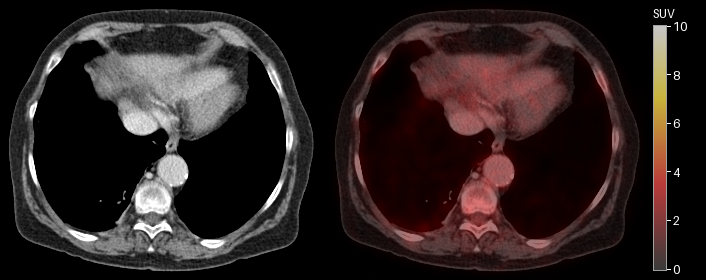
[18F]FDG PET/CT, axial slice; left: CT; right: fused PET/CT.
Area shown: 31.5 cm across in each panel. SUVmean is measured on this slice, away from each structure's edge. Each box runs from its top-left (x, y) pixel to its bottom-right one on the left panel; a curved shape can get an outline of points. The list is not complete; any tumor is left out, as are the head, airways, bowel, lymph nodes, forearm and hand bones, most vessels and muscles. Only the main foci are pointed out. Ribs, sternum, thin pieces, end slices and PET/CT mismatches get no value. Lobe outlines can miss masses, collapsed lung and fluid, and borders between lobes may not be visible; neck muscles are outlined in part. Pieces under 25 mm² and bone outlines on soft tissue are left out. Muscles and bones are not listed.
Level of the lung bases and upper abdomen.
Outlined structures:
Liver: (124, 55) to (185, 86)
Left lower lobe: (175, 103) to (285, 237); SUVmean 0.4
Right lower lobe: (33, 100) to (165, 231); SUVmean 0.7
Left upper lobe: (247, 55) to (279, 103); SUVmean 0.4
Myocardium: (184, 73) to (239, 134); SUVmean 1.2
Right atrium: (150, 106) to (162, 117)
Left ventricle: (210, 92) to (225, 108)
Right ventricle: (156, 66) to (225, 105); SUVmean 1.7
Aorta: (158, 155) to (188, 186); SUVmean 1.9
Inferior vena cava: (124, 112) to (157, 136); SUVmean 1.7